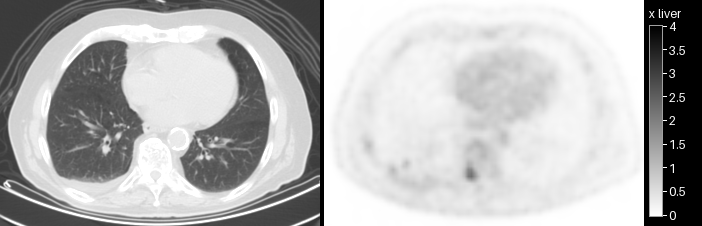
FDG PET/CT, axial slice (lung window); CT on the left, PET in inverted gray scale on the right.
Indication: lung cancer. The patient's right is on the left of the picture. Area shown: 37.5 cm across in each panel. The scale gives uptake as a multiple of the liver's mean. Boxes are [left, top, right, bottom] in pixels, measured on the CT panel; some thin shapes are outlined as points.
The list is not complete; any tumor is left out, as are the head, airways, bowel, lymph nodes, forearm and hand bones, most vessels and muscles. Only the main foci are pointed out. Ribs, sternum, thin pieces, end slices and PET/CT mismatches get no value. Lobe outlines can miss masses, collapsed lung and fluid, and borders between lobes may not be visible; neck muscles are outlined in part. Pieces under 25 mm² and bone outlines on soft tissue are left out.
Chest.
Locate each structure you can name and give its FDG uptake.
Structures:
Left lower lobe: [181, 120, 268, 192]; mean uptake 0.3 times the liver's
Right lower lobe: [46, 92, 143, 183]; mean uptake 0.3 times the liver's
Right middle lobe: [53, 40, 126, 100]; mean uptake 0.2 times the liver's
Left upper lobe: [213, 37, 270, 126]; mean uptake 0.2 times the liver's
Myocardium: outline 211,60 227,63 234,71 236,83 223,113 213,120 201,121 198,116 211,112 224,96 227,87 224,71 211,67 191,82 172,84 193,68; mean uptake 0.6 times the liver's
Left atrium: [145, 97, 196, 125]; mean uptake 0.8 times the liver's
Right atrium: [124, 61, 167, 104]; mean uptake 0.8 times the liver's
Left ventricle: [171, 68, 226, 115]; mean uptake 0.8 times the liver's
Right ventricle: [154, 46, 211, 85]; mean uptake 0.8 times the liver's
Aorta: [167, 128, 189, 149]; mean uptake 0.8 times the liver's
Left deep back muscles: [161, 189, 198, 205]; mean uptake 0.4 times the liver's
Right deep back muscles: [112, 188, 152, 204]; mean uptake 0.4 times the liver's
Sternum: [150, 28, 178, 42]
Vertebrae (parts of two levels): [139, 138, 179, 191] and [148, 185, 162, 204]; mean uptake 0.9 times the liver's
Right ribs: outline 82,39 86,45 65,68 62,68 68,54 and [41, 87, 50, 116] and [39, 135, 49, 164] and [117, 168, 139, 191] and [62, 186, 93, 201]
Left ribs: [249, 48, 266, 78] and [270, 99, 277, 122] and [261, 144, 272, 166] and outline 173,170 176,170 202,196 196,196 185,191 171,176 and [221, 183, 250, 200]